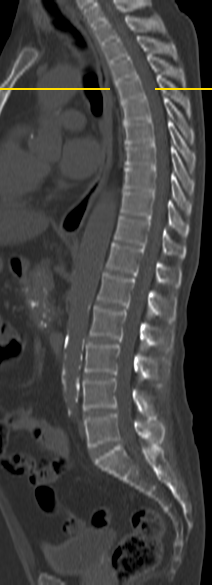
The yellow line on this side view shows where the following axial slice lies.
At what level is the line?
The line runs through the body of T5.
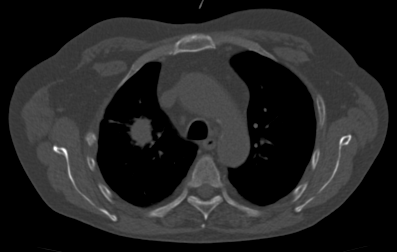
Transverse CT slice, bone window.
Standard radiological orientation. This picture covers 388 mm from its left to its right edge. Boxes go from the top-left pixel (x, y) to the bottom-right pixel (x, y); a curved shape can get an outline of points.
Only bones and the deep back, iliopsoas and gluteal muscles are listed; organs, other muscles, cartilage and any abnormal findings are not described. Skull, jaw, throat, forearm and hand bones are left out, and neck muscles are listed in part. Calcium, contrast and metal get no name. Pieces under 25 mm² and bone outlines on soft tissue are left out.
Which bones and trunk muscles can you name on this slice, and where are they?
On this slice:
T5 vertebra: (190, 157) to (221, 187) and (188, 196) to (221, 218)
Left 2nd rib: (248, 45) to (277, 61)
Left 3rd rib: (316, 95) to (324, 127)
Left 4th rib: (311, 149) to (318, 168)
Left 5th rib: (293, 183) to (306, 201)
Left 6th rib: (222, 188) to (260, 215)
Right 2nd rib: (117, 63) to (141, 87)
Right 3rd rib: (87, 132) to (95, 145)
Right 4th rib: (87, 157) to (93, 170)
Right 5th rib: (99, 185) to (113, 202)
Right 6th rib: (150, 184) to (188, 216)
Sternum: (173, 34) to (214, 53)
Left scapula: outline (345, 135) (350, 135) (351, 138) (340, 150) (337, 170) (331, 181) (320, 193) (299, 210) (296, 210) (296, 207) (315, 195) (329, 179) (336, 163) (339, 140)
Right scapula: outline (55, 145) (66, 149) (70, 172) (77, 188) (97, 207) (113, 214) (115, 220) (92, 207) (77, 191) (68, 176) (65, 158) (53, 149)
Left deep back muscles: (211, 206) to (244, 227)
Right deep back muscles: (167, 206) to (200, 225)